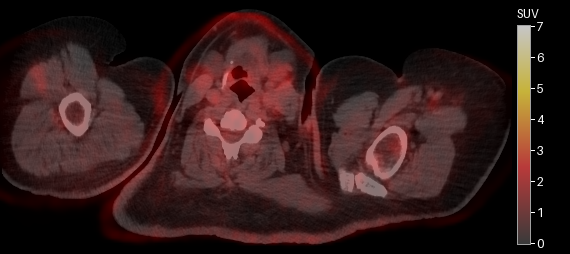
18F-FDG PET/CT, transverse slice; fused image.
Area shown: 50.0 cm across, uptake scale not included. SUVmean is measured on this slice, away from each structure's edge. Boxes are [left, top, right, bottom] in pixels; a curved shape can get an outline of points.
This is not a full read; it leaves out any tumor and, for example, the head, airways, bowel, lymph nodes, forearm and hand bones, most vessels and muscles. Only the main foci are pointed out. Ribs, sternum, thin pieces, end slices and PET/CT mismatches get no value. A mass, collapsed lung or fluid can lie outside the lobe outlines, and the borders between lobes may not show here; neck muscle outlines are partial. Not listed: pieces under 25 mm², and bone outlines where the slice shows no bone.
Level of the middle cervical spine.
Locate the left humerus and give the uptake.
At [367, 125, 406, 178]; mean SUV 1.1.
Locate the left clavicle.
At [341, 173, 353, 189].
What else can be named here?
Cervical vertebrae (parts of two levels): [222, 111, 245, 128] and [256, 119, 263, 125] and [204, 119, 219, 135] and [248, 127, 257, 132] and outline 258,129 261,133 260,138 256,141 242,142 234,158 226,156 222,141 217,135 207,132 213,131 226,143 234,144 247,132 252,133; mean SUV 1.4
Right humerus: [59, 92, 90, 135]; mean SUV 0.9
Left scapula: [354, 172, 385, 196]; mean SUV 0.5